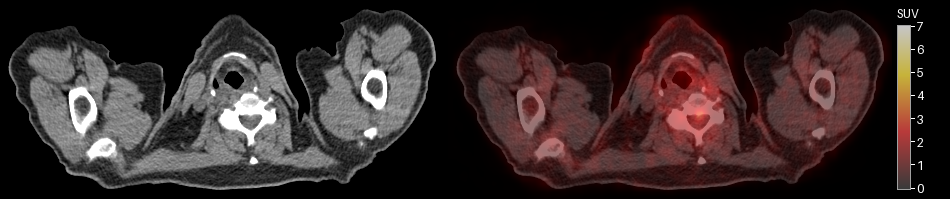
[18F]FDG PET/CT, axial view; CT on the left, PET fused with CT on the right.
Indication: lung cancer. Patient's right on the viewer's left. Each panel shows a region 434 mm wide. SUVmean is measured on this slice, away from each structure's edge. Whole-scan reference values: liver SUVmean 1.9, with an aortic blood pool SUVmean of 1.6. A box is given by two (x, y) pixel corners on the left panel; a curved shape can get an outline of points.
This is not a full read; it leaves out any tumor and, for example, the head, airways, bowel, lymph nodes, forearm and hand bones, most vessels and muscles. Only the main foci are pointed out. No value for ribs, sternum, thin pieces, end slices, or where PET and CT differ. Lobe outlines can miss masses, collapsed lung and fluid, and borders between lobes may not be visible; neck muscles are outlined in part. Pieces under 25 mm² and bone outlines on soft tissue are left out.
Level of the middle cervical spine.
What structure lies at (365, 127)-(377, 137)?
Left scapula.
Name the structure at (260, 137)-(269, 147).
Left deep back muscles (part).
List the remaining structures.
Right scapula: (87, 138)-(114, 159); SUVmean 1.1
Right humerus: (69, 86)-(96, 135); SUVmean 1.0
Left humerus: (362, 69)-(386, 110); SUVmean 0.8
Cervical vertebrae (parts of two levels): (240, 94)-(256, 101) and outline (270, 97) (270, 101) (263, 108) (265, 111) (275, 109) (275, 119) (272, 122) (265, 122) (253, 134) (252, 144) (248, 144) (248, 136) (243, 130) (236, 127) (225, 127) (219, 122) (219, 117) (225, 109) (236, 111) (237, 102) (252, 108) (259, 100) (267, 102); SUVmean 1.8